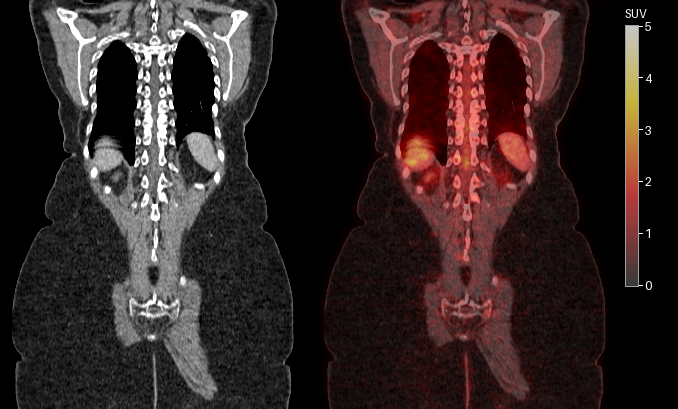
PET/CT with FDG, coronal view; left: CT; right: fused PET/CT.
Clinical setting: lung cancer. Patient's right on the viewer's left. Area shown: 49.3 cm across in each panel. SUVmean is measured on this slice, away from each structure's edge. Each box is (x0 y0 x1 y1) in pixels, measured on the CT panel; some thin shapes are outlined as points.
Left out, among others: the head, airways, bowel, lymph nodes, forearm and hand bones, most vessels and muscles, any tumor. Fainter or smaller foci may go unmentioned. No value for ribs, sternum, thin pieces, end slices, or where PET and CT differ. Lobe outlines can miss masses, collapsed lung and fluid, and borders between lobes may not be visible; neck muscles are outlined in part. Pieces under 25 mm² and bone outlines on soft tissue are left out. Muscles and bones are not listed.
The plane lies in the back part of the trunk.
| Structure | Location | Uptake |
|---|---|---|
| liver | (94 139 121 170) | mean SUV 2.2 |
| lower lobe of the left lung | (171 54 213 145) | mean SUV 0.6 |
| lower lobe of the right lung | (89 66 136 162) | mean SUV 0.8 |
| upper lobe of the left lung | (176 34 210 67) | mean SUV 0.4 |
| upper lobe of the right lung | (97 41 134 80) | mean SUV 0.6 |
| spleen | (186 133 216 170) | mean SUV 2.0 |